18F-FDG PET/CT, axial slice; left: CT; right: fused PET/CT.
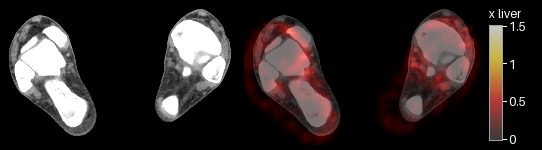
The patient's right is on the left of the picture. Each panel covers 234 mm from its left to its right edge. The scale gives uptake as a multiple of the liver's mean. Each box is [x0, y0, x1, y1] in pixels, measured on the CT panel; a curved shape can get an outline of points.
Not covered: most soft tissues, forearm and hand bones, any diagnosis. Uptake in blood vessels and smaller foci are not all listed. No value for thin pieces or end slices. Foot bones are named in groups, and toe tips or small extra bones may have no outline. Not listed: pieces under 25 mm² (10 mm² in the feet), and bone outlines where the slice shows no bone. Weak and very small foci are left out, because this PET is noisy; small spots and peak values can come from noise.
The slice passes through the ankles or feet.
[{"structure": "left fibula", "location": "[201, 56, 224, 83]", "uptake": "mean uptake 0.1 times the liver's"}, {"structure": "right fibula", "location": "[15, 60, 35, 91]", "uptake": "mean uptake 0.1 times the liver's"}, {"structure": "left tibia", "location": "[171, 20, 220, 57]", "uptake": "mean uptake 0.1 times the liver's"}, {"structure": "right tibia", "location": "[41, 26, 66, 48] and [21, 36, 39, 51]", "uptake": "mean uptake 0.3 times the liver's"}, {"structure": "left tarsal bones", "location": "[179, 43, 212, 74] and [161, 95, 177, 114]"}, {"structure": "right tarsal bones", "location": "outline 40,36 48,38 59,48 64,60 59,79 85,102 85,113 77,125 71,126 63,120 46,89 45,79 36,76 20,59 21,52 31,47", "uptake": "mean uptake 0.1 times the liver's"}]